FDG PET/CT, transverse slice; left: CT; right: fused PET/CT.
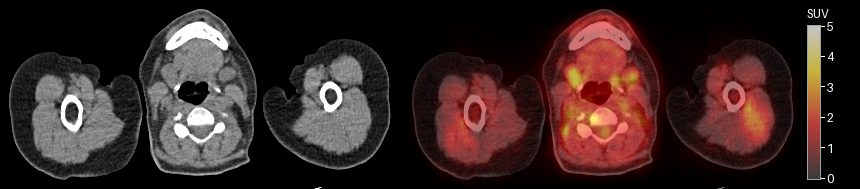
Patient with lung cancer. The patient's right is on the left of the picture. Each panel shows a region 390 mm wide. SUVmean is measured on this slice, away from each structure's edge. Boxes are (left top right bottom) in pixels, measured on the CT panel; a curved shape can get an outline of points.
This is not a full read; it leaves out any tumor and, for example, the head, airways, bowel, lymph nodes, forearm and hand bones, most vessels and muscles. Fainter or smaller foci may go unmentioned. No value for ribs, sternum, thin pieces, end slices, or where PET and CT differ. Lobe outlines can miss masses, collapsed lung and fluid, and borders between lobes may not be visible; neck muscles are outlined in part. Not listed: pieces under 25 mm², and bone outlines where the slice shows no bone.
Level of the middle cervical spine.
[{"structure": "left humerus", "location": "(320 82 341 111)", "uptake": "mean SUV 1.2"}, {"structure": "right humerus", "location": "(61 95 82 132)", "uptake": "mean SUV 1.3"}, {"structure": "cervical vertebrae (parts of two levels)", "location": "(188 107 211 124) and (176 122 224 143)"}]